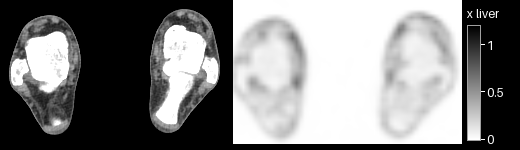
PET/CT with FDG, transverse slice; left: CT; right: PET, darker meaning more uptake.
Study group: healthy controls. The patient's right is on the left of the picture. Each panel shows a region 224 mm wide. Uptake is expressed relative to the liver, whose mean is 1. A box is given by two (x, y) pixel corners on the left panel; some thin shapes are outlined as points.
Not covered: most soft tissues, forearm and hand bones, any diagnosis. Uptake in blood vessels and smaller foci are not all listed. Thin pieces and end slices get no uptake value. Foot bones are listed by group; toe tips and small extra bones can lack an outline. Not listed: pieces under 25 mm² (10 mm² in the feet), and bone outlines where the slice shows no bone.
Ankle or foot level.
On this slice:
- Left fibula: (201, 57)-(217, 82); mean uptake 0.1 times the liver's
- Right fibula: (11, 58)-(28, 84); mean uptake 0.1 times the liver's
- Left tarsal bones: (156, 25)-(205, 124); mean uptake 0.1 times the liver's
- Right tarsal bones: (26, 32)-(68, 94) and (53, 120)-(60, 125); mean uptake 0.2 times the liver's